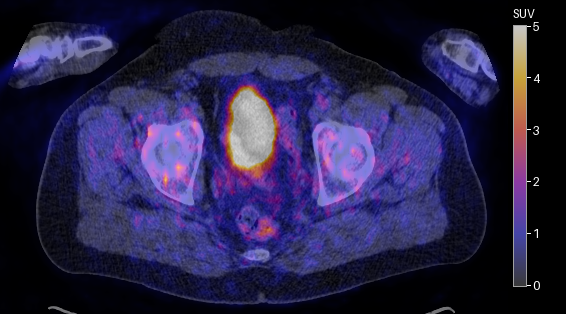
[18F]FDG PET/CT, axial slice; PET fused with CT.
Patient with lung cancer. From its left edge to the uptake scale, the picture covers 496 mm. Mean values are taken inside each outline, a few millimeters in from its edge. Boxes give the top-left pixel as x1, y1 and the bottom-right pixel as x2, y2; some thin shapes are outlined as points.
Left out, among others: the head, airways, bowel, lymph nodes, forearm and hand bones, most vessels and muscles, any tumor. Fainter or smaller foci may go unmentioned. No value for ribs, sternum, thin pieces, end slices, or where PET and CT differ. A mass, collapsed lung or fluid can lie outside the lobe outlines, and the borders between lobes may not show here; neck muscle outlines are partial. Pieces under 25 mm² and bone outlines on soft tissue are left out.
Pelvic level.
On this slice:
- Urinary bladder: x1=240 y1=96 x2=269 y2=147; peak over SUV 5, where the scale ends
- Left external iliac or femoral artery: x1=325 y1=95 x2=339 y2=107
- Right external iliac or femoral artery: x1=177 y1=92 x2=188 y2=103
- Left external iliac or femoral vein: x1=309 y1=103 x2=325 y2=119
- Right external iliac or femoral vein: x1=189 y1=101 x2=204 y2=117
- Left gluteus maximus: x1=285 y1=197 x2=442 y2=271; SUVmean about 0.7
- Right gluteus maximus: x1=81 y1=195 x2=227 y2=276; SUVmean about 0.6
- Left gluteus medius: x1=380 y1=129 x2=436 y2=203; SUVmean about 1.0
- Right gluteus medius: x1=78 y1=123 x2=127 y2=197; SUVmean about 0.9
- Left gluteus minimus: outline 398,123 404,124 399,153 379,185 366,194 369,177 382,156 389,132; SUVmean about 1.3
- Right gluteus minimus: outline 120,131 127,135 153,187 141,185 121,160 117,148; SUVmean about 1.0
- Left iliopsoas: x1=329 y1=92 x2=394 y2=123; SUVmean about 0.6
- Right iliopsoas: x1=128 y1=91 x2=188 y2=122; SUVmean about 0.7
- Left ilium and acetabulum: x1=312 y1=120 x2=374 y2=205; SUVmean about 1.3
- Right ilium and acetabulum: x1=141 y1=120 x2=204 y2=205; SUVmean about 1.4
- Sacrum: x1=243 y1=249 x2=268 y2=260
- Left femur: x1=334 y1=136 x2=359 y2=169; SUVmean about 1.1
- Right femur: x1=161 y1=143 x2=176 y2=162
Increased uptake in or close to the urinary bladder lies at x1=229 y1=88 x2=275 y2=168; peak over SUV 5, where the scale ends.